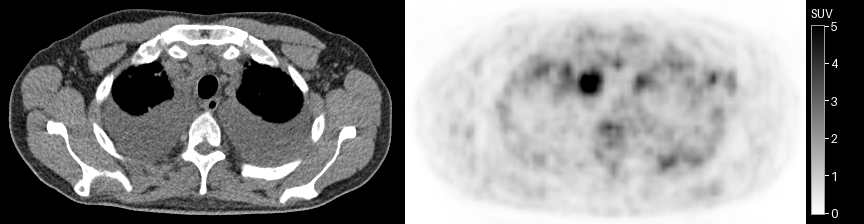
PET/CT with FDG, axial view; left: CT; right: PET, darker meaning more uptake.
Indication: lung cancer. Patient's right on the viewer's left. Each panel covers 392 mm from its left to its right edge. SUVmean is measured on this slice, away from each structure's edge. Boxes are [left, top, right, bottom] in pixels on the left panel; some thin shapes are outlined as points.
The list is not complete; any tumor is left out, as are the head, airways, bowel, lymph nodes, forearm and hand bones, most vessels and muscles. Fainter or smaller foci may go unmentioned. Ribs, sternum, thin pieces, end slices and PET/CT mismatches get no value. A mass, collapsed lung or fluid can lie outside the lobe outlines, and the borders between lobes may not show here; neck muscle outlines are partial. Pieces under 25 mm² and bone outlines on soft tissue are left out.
Level of the thoracic inlet.
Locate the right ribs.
At [132, 38, 156, 63] and [97, 78, 111, 100] and [94, 126, 122, 157].
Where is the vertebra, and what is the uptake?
Outline 206,114 217,123 220,141 218,145 199,141 192,150 202,157 218,151 225,158 209,166 205,175 205,193 201,193 198,166 181,155 189,148 190,126; SUVmean about 2.4.
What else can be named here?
Left scapula: outline 347,126 355,129 355,135 341,142 336,157 315,181 316,194 310,198 291,197 282,201 287,188 308,183 331,160 340,132; SUVmean about 1.2
Left ribs: [249, 37, 277, 65] and [289, 67, 307, 93] and [312, 117, 322, 140] and [241, 161, 297, 179]
Left deep back muscles: [209, 163, 239, 191]; SUVmean about 0.9
Left clavicle: [223, 46, 239, 58]
Right upper lobe: [112, 70, 164, 120]; SUVmean about 1.2
Right deep back muscles: [165, 163, 199, 190]; SUVmean about 0.8
Right scapula: outline 49,121 63,124 69,146 81,161 96,170 121,172 129,182 129,189 118,180 101,175 91,182 86,195 79,194 75,186 83,175 81,167 69,152 64,138 48,131; SUVmean about 0.9
Right clavicle: [168, 45, 185, 57]
Sternum: [171, 25, 236, 44]
There is a focus of increased uptake in the chest, right of the midline (peak over SUV 5, where the scale ends), at [156, 64, 197, 95]. There is a focus of increased uptake in the lower neck or upper chest, left of the midline, next to a left rib (peak SUV 3.9 in this picture), at [304, 73, 310, 83]. A focus of increased uptake lies in the lower neck or upper chest, left of the midline, at [231, 75, 244, 89]; peak SUV 3.9 in this picture. There is a focus of increased uptake in the lower neck or upper chest, left of the midline, next to a left rib (peak SUV 3.3 in this picture), at [257, 157, 269, 166]. There is a focus of increased uptake in the chest, right of the midline, next to the right upper lobe and a right rib (peak SUV 3.2 in this picture), at [131, 65, 143, 75].